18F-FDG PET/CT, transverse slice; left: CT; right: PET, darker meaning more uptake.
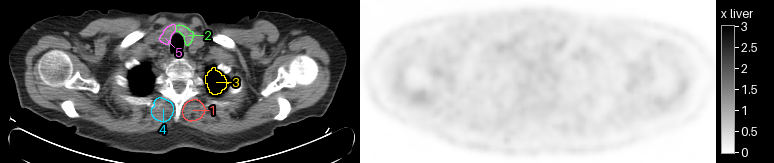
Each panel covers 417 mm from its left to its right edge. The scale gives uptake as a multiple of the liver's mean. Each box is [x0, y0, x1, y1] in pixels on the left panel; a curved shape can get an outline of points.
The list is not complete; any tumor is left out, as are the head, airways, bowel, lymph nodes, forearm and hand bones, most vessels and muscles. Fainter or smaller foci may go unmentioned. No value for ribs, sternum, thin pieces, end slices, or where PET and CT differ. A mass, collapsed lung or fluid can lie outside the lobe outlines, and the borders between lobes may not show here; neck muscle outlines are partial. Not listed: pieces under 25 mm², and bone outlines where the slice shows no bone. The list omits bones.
The slice passes through the thoracic inlet.
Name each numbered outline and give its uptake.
1: left deep back muscles, mean uptake 0.4 times the liver's
2: left thyroid lobe
3: left upper lobe
4: right deep back muscles, mean uptake 0.5 times the liver's
5: right thyroid lobe